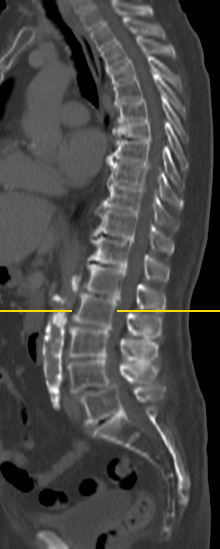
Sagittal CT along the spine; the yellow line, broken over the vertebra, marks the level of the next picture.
Level: L2.
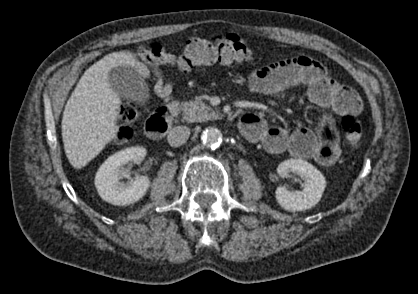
Transverse CT slice, soft-tissue window.
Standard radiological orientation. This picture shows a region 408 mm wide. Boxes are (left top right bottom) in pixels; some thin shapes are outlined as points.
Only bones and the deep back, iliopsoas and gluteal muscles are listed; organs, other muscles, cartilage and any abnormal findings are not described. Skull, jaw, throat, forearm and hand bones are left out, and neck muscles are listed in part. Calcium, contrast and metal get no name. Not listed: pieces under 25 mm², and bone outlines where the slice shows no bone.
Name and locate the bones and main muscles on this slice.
Anatomy:
Part of L1: (209 210 219 220) and (191 210 202 220) and (201 231 210 243)
L2 vertebra: (157 156 248 218)
Left 11th rib: (361 159 368 175)
Left 12th rib: (306 213 320 221)
Right 10th rib: (47 131 54 140)
Right 11th rib: (63 182 76 201)
Right 12th rib: (101 216 113 223)
Left deep back muscles: (215 214 291 258)
Right deep back muscles: (121 216 197 260)
Left psoas: (237 161 260 201)
Right psoas: (151 162 174 198)